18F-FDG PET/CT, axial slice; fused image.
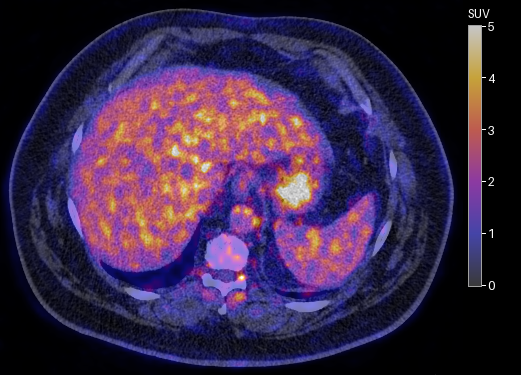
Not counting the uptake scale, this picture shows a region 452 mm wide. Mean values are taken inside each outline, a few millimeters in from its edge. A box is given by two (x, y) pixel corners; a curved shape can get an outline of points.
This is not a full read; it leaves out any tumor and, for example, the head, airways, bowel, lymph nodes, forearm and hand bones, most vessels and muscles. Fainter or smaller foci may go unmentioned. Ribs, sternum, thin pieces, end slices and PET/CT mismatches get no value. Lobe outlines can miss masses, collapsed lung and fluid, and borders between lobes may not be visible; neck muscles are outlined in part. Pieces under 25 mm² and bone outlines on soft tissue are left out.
Level of the lung bases and upper abdomen.
Liver (73, 63)-(317, 270): SUVmean 2.7. Left lower lobe: (282, 293)-(317, 298). The right lower lobe is at outline (198, 228) (192, 267) (172, 284) (141, 287) (111, 275) (104, 267) (122, 272) (156, 271) (182, 255), SUVmean 0.9, well below the liver. Spleen, (274, 194)-(374, 285), SUVmean 2.3, similar to the liver. Stomach, (268, 129)-(330, 216), SUVmean 3.6; within 1 cm of its outline or inside it: peak above SUV 5, the top of the scale. Aorta (228, 205)-(257, 233): SUVmean 2.2, below the liver. The inferior vena cava is at (198, 168)-(223, 195), SUVmean 2.5, similar to the liver. The left deep back muscles are at (228, 293)-(286, 330), SUVmean 0.9. Right deep back muscles, (153, 286)-(218, 324), SUVmean 0.8. Vertebrae (parts of two levels): (205, 234)-(247, 270) and (204, 277)-(246, 295) and (219, 305)-(226, 313). The right ribs are at (73, 126)-(81, 151) and (68, 200)-(83, 238) and (127, 289)-(160, 299). Left ribs at (361, 99)-(370, 114) and (390, 152)-(395, 178) and (371, 223)-(389, 256) and (285, 302)-(326, 310).